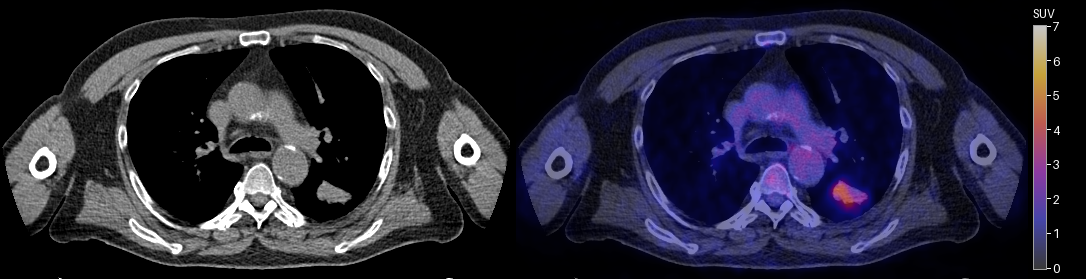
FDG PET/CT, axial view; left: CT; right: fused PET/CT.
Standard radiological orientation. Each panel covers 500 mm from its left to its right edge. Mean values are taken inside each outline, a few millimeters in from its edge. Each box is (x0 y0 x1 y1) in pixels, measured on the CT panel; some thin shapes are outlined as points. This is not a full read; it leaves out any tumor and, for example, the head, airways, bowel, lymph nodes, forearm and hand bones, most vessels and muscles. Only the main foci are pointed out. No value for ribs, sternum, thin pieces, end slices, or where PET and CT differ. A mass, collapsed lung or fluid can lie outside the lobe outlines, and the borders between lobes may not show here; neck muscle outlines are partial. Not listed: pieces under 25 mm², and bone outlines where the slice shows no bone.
Chest.
[{"structure": "left lower lobe", "location": "outline 309,174 317,175 323,181 315,188 315,195 324,206 334,208 349,204 356,195 364,197 347,213 315,219 297,207 292,191", "uptake": "SUVmean 0.9"}, {"structure": "right lower lobe", "location": "outline 238,175 219,210 208,219 199,222 181,219 161,205 172,201 196,203 220,191 224,184"}, {"structure": "left upper lobe", "location": "(271 44 385 194)", "uptake": "SUVmean 0.6"}, {"structure": "right upper lobe", "location": "(127 51 247 204)", "uptake": "SUVmean 0.5"}, {"structure": "aorta", "location": "(272 148 308 185) and (229 83 263 119)", "uptake": "SUVmean 1.9"}, {"structure": "pulmonary artery", "location": "(269 94 311 148)", "uptake": "SUVmean 2.0"}, {"structure": "left deep back muscles", "location": "(264 218 300 244)", "uptake": "SUVmean 0.8"}, {"structure": "right deep back muscles", "location": "(218 217 253 242)", "uptake": "SUVmean 0.7"}, {"structure": "left humerus", "location": "(454 134 480 165)", "uptake": "SUVmean 0.5"}, {"structure": "right humerus", "location": "(29 147 55 178)", "uptake": "SUVmean 0.5"}, {"structure": "left scapula", "location": "outline 379,220 379,226 370,236 344,251 339,252 336,250 336,247 340,244 351,242 361,236"}, {"structure": "right scapula", "location": "outline 131,219 165,242 180,245 180,250 174,253 161,244 143,238 132,229"}, {"structure": "sternum", "location": "(240 31 269 44)"}, {"structure": "vertebrae (parts of two levels)", "location": "(242 164 276 195) and (241 201 252 208) and (264 201 275 208) and (240 206 273 226) and (275 212 291 225) and (224 214 239 227)", "uptake": "SUVmean 2.0"}, {"structure": "right ribs", "location": "(157 49 190 63) and (124 80 137 100) and (118 126 126 150) and outline 131,172 136,175 143,190 153,201 151,205 154,211 172,225 180,226 180,228 166,224 146,207 135,191 and outline 238,183 241,186 242,199 224,220 222,228 200,228 206,221 212,220 232,204"}, {"structure": "left ribs", "location": "(323 40 347 50) and (368 63 382 82) and (385 108 394 128) and (377 149 391 190) and outline 277,193 301,215 303,220 301,224 295,225 293,219 277,203 275,199"}]
There is a focus of increased uptake in the left lung field, in or next to the left lower lobe (peak SUV 4.4 in this picture), at (317 184 337 206).